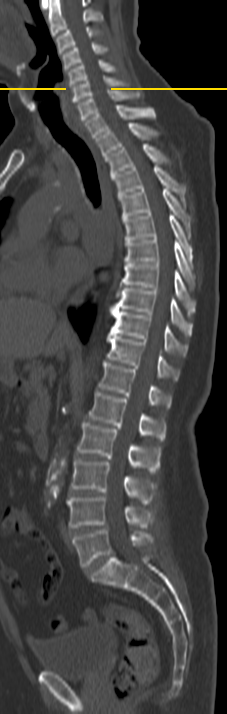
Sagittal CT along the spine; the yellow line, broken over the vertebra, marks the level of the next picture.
The line crosses the C6 vertebral body.
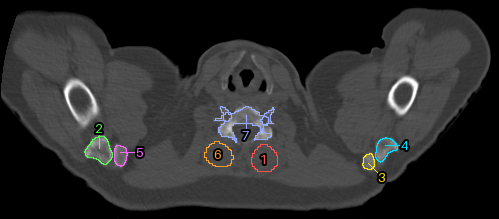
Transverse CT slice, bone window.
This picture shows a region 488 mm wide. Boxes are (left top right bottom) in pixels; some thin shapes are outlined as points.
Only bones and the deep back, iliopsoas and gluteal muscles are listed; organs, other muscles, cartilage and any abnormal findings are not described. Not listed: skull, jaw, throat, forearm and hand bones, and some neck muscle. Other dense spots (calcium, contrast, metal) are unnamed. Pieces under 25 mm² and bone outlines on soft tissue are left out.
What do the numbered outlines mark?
1: left deep back muscles (part)
2: right scapula
3: left clavicle
4: left scapula
5: right clavicle
6: right deep back muscles (part)
7: C6 vertebra
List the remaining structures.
Part of C7: (263 127 271 132)
Left humerus: (387 75 418 117)
Right humerus: (63 77 100 129)